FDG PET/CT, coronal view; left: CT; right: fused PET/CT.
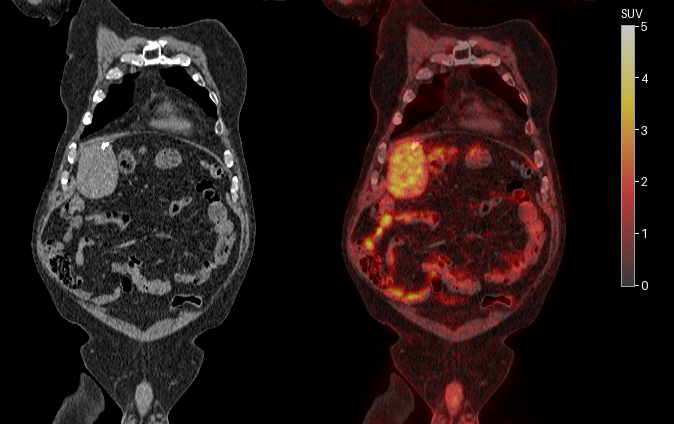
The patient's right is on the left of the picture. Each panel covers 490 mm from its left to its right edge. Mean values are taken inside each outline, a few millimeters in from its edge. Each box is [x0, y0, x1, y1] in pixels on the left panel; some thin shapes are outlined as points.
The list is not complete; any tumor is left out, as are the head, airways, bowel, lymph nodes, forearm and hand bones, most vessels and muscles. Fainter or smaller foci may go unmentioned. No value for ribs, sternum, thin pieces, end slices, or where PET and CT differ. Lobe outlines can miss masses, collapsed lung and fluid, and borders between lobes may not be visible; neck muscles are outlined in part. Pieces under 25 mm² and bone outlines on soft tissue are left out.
The plane lies in the front part of the trunk.
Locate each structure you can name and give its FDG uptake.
| Structure | Location | Uptake |
|---|---|---|
| liver | [76, 137, 117, 198] and [138, 146, 146, 153] | SUVmean about 2.8 |
| right middle lobe | [81, 86, 132, 136] | SUVmean about 0.4 |
| left upper lobe | outline 169,68 184,69 194,83 207,90 207,95 215,107 216,117 208,115 196,100 186,95 178,87 166,82 167,79 162,76 161,69 | SUVmean about 0.3 |
| right upper lobe | [116, 73, 137, 87] | - |
| stomach | [155, 148, 181, 168] | SUVmean about 1.3 |
| right ventricle | [151, 101, 190, 134] | SUVmean about 0.8 |
| sternum | [141, 43, 160, 65] | - |
| right ribs | [93, 90, 100, 100] and [83, 113, 89, 123] | - |
| left ribs | [194, 73, 204, 85] and [209, 92, 217, 104] and [215, 120, 221, 132] | - |